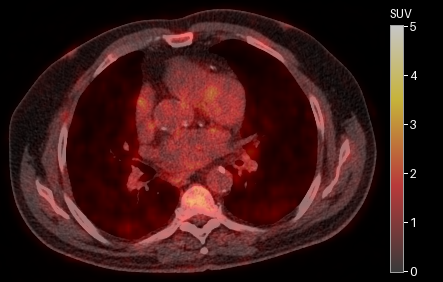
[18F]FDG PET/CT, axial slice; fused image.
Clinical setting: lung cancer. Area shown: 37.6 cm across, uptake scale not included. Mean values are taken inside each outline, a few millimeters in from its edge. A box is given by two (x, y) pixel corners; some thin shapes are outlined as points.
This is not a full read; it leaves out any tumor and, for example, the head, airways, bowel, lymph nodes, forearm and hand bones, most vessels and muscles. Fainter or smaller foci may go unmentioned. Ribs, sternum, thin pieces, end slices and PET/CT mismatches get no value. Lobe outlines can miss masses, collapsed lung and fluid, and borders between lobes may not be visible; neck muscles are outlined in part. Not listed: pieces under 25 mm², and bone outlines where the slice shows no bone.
The slice passes through the chest.
On this slice:
- Left lower lobe: (226, 154)-(315, 222); SUVmean 0.7
- Right lower lobe: (70, 174)-(178, 238); SUVmean 0.8
- Right middle lobe: (67, 79)-(140, 175); SUVmean 0.6
- Left upper lobe: (212, 40)-(315, 158); SUVmean 0.5
- Right upper lobe: (79, 51)-(140, 99); SUVmean 0.5
- Myocardium: (198, 71)-(248, 127); SUVmean 1.7
- Left atrium: (161, 131)-(211, 167); SUVmean 1.4
- Right atrium: (133, 90)-(152, 130); SUVmean 1.7
- Right ventricle: (162, 57)-(209, 101); SUVmean 1.1
- Aorta: (153, 99)-(189, 130) and (206, 166)-(232, 192); SUVmean 1.4
- Pulmonary artery: (249, 162)-(255, 169)
- Left deep back muscles: (209, 231)-(248, 250); SUVmean 0.8
- Right deep back muscles: (161, 234)-(197, 253); SUVmean 0.8
- Left scapula: outline (346, 140) (349, 152) (339, 168) (335, 183) (330, 191) (323, 196) (324, 190) (336, 175) (340, 149)
- Right scapula: (36, 181)-(68, 217)
- Sternum: (164, 32)-(192, 47)
- Vertebrae (parts of two levels): (179, 187)-(215, 218) and (204, 219)-(217, 227) and (181, 222)-(218, 242) and (182, 222)-(195, 227); SUVmean 2.1
- Right ribs: (93, 54)-(115, 76) and (59, 128)-(66, 172) and outline (65, 197) (71, 200) (72, 204) (108, 242) (95, 238) (82, 226) (70, 210) and (146, 211)-(182, 241)
- Left ribs: (249, 37)-(283, 62) and (310, 97)-(323, 139) and outline (318, 176) (317, 189) (311, 202) (305, 212) (293, 221) (299, 205) and (216, 207)-(249, 231)